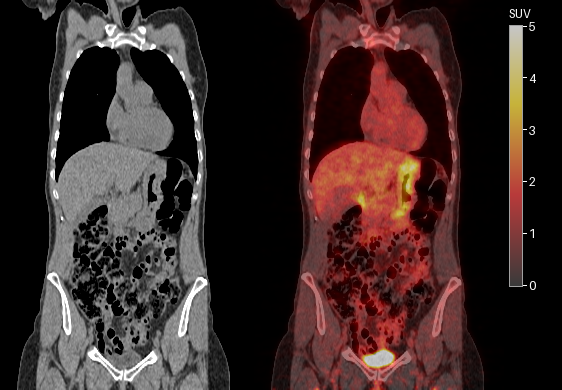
FDG PET/CT, coronal reformat; left: CT; right: fused PET/CT.
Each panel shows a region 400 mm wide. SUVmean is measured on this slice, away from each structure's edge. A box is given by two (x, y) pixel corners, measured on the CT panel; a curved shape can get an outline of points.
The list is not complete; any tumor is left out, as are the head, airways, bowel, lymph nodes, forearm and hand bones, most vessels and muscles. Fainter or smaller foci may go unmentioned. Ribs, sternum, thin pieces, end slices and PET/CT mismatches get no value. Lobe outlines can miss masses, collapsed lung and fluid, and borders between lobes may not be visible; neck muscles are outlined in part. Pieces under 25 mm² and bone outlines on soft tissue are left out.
The plane lies in the front part of the trunk.
Structures:
Urinary bladder: (108, 351)-(140, 368); peak above SUV 5, the top of the scale
Gallbladder: outline (93, 197) (100, 199) (98, 205) (91, 209) (82, 220) (76, 222) (75, 219) (79, 212); SUVmean 1.3, below the liver
Liver: (57, 142)-(155, 222); SUVmean 2.0
Left lower lobe: (158, 127)-(196, 179); SUVmean 0.4, well below the liver
Right lower lobe: outline (64, 124) (86, 129) (87, 131) (95, 131) (103, 137) (107, 137) (108, 140) (93, 141) (85, 147) (77, 149) (65, 159) (56, 179) (57, 142) (60, 126); SUVmean 0.4, well below the liver
Right middle lobe: (61, 96)-(111, 138); SUVmean 0.3, well below the liver
Left upper lobe: (131, 49)-(193, 134); SUVmean 0.3, well below the liver
Right upper lobe: (64, 47)-(118, 96); SUVmean 0.4, well below the liver
Pancreas: (108, 191)-(141, 222); SUVmean 2.0, similar to the liver
Stomach: (134, 159)-(165, 230); SUVmean 2.9; in or next to it: peak SUV 4.5 in this picture
Myocardium: outline (145, 105) (154, 105) (165, 111) (170, 116) (173, 124) (174, 130) (170, 143) (161, 151) (153, 151) (147, 147) (138, 132) (136, 114) (138, 109); SUVmean 1.7, similar to the liver
Right atrium: (105, 96)-(124, 138); SUVmean 1.4, below the liver
Left ventricle: (146, 112)-(170, 147); SUVmean 1.7, similar to the liver
Right ventricle: (120, 111)-(146, 147); SUVmean 1.5, below the liver
Aorta: (116, 64)-(135, 106); SUVmean 1.6, below the liver
Left external iliac or femoral artery: (156, 330)-(160, 336)
Right external iliac or femoral artery: (87, 326)-(91, 333)
Left external iliac or femoral vein: (153, 337)-(158, 348)
Right external iliac or femoral vein: (89, 334)-(92, 342)
Portal and splenic vein: (108, 180)-(112, 185)
Junction of the right ventricular outflow tract and the main pulmonary artery: (134, 81)-(151, 106); SUVmean 1.4, below the liver
Left gluteus medius: (194, 294)-(205, 340); SUVmean 0.7
Right gluteus medius: (40, 296)-(52, 335); SUVmean 0.7
Left gluteus minimus: (188, 298)-(198, 342); SUVmean 0.7
Right gluteus minimus: (52, 285)-(60, 333); SUVmean 0.7
Left iliopsoas: (163, 292)-(188, 372); SUVmean 0.7
Right iliopsoas: (60, 300)-(86, 374); SUVmean 0.6
Left ilium: outline (197, 277) (203, 277) (206, 284) (193, 294) (188, 307) (184, 335) (180, 336) (178, 335) (178, 324) (181, 320) (185, 302); SUVmean 1.1
Left pubic bone: outline (152, 351) (155, 356) (154, 361) (142, 366) (133, 375) (132, 380) (123, 380) (125, 369) (135, 366); SUVmean 1.0
Right ilium: outline (51, 272) (55, 272) (66, 298) (67, 308) (69, 309) (69, 325) (71, 326) (69, 333) (66, 333) (63, 327) (61, 294) (56, 285) (47, 276); SUVmean 1.0
Right pubic bone: outline (93, 349) (96, 349) (105, 360) (121, 371) (121, 380) (115, 380) (102, 363) (90, 357) (89, 352); SUVmean 1.0
Left clavicle: (138, 26)-(144, 35)
Right clavicle: (105, 24)-(114, 35)
Sternum: (111, 32)-(143, 48)
Right ribs: (77, 51)-(82, 57) and (67, 71)-(69, 78) and (60, 94)-(63, 100) and (57, 112)-(60, 121) and (54, 131)-(58, 140) and (52, 150)-(55, 158) and (51, 171)-(53, 179) and (54, 189)-(57, 198)
Left ribs: (166, 54)-(172, 63) and (180, 71)-(184, 80) and (188, 90)-(192, 100) and (193, 111)-(196, 121) and (195, 131)-(198, 140) and (197, 152)-(201, 160) and (196, 174)-(199, 183) and (192, 195)-(196, 200)